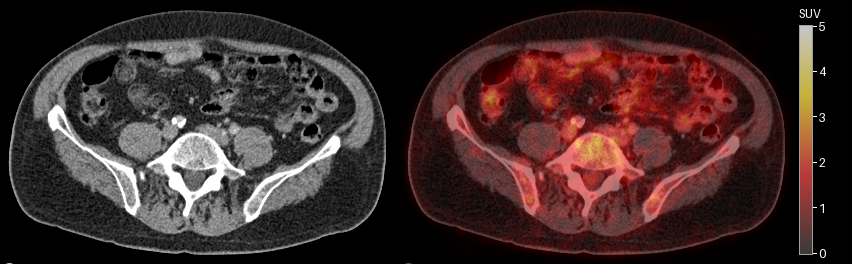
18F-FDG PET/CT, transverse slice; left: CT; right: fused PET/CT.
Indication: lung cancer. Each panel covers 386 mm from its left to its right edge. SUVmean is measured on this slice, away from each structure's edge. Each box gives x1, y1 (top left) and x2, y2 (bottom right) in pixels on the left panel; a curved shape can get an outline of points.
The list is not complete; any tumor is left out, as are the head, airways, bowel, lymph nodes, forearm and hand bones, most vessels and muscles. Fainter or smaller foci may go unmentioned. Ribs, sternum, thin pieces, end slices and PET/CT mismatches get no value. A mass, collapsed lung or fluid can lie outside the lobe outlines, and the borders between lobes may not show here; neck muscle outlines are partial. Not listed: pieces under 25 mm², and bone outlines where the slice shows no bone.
Pelvic level.
Anatomy and uptake:
Left iliac artery: x1=229 y1=124 x2=240 y2=134
Right iliac artery: x1=172 y1=116 x2=185 y2=126
Left iliac vein: x1=200 y1=124 x2=229 y2=146; mean SUV 1.9
Right iliac vein: x1=161 y1=124 x2=177 y2=140
Left paraspinal muscles: x1=195 y1=198 x2=239 y2=234; mean SUV 0.7
Right paraspinal muscles: x1=143 y1=187 x2=182 y2=231; mean SUV 0.8
Left gluteus medius: x1=264 y1=159 x2=332 y2=211; mean SUV 0.6
Right gluteus medius: outline 55,131 108,171 117,185 117,201 70,172 53,144 52,133; mean SUV 0.6
Left psoas muscle: x1=233 y1=128 x2=269 y2=164; mean SUV 0.7
Right psoas muscle: x1=119 y1=124 x2=160 y2=155; mean SUV 0.8
Right iliacus muscle: x1=90 y1=145 x2=117 y2=158
Left iliac bone: outline 333,135 340,139 334,152 273,187 257,217 246,221 244,204 264,179 305,164; mean SUV 1.6
Right iliac bone: outline 56,104 62,108 69,129 79,141 109,161 131,168 140,204 134,215 127,211 123,193 112,171 88,150 70,140 62,130 50,126 49,111; mean SUV 1.6
Vertebra: outline 189,133 199,133 214,141 226,160 243,174 235,178 223,175 217,182 219,189 200,195 184,215 186,199 179,190 170,187 170,176 147,165; mean SUV 2.3